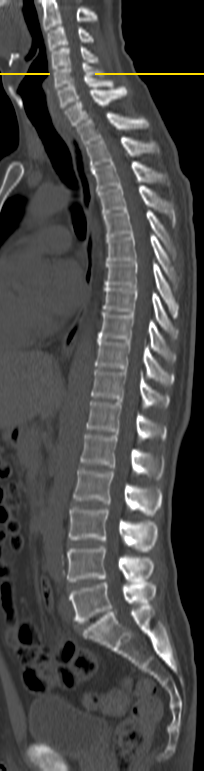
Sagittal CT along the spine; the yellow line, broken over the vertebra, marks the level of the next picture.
The line crosses the C5 vertebral body.
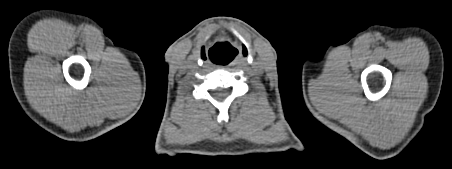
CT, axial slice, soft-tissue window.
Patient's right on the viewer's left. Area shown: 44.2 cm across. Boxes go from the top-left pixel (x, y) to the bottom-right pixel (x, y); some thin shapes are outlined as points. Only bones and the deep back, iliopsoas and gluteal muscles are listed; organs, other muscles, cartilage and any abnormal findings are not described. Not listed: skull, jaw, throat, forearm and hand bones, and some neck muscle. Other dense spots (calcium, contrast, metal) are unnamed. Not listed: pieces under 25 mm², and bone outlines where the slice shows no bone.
| Structure | Location |
|---|---|
| C5 vertebra | (193, 70) to (247, 121) |
| left humerus | (361, 64) to (390, 101) |
| right humerus | (63, 55) to (90, 89) |